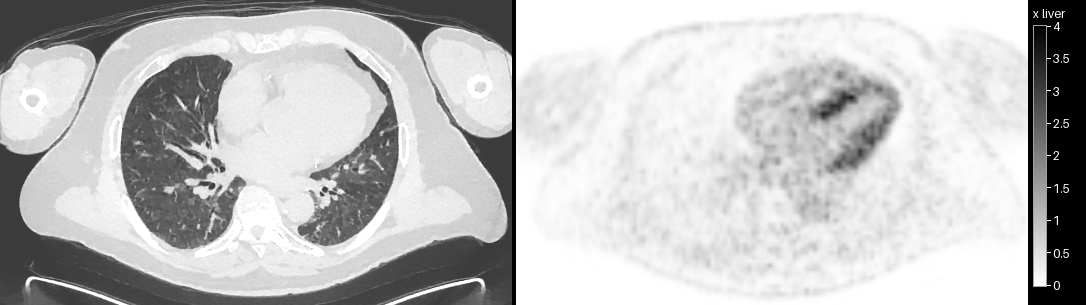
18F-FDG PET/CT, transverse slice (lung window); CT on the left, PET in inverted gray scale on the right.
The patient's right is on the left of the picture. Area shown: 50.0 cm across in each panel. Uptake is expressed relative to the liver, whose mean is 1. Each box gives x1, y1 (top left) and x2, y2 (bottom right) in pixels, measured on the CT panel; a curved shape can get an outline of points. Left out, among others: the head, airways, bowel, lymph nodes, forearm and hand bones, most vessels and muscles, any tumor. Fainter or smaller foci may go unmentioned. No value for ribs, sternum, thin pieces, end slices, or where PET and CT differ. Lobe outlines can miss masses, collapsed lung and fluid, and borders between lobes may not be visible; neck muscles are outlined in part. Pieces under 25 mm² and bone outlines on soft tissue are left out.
Chest.
Outlined structures:
- Left lower lobe: x1=298 y1=170 x2=387 y2=246; mean uptake 0.4 times the liver's
- Right lower lobe: x1=121 y1=161 x2=244 y2=249; mean uptake 0.3 times the liver's
- Right middle lobe: x1=120 y1=54 x2=229 y2=171; mean uptake 0.2 times the liver's
- Left upper lobe: outline 371,71 386,81 398,121 397,169 387,192 322,171 357,149 375,130 379,118 387,110 387,95 and x1=350 y1=52 x2=369 y2=70; mean uptake 0.3 times the liver's
- Myocardium: outline 345,79 364,87 370,96 367,124 347,151 336,157 317,158 315,150 336,144 354,126 360,107 357,96 341,92 311,115 294,111 292,105 307,101 328,85; mean uptake 2.1 times the liver's
- Left atrium: x1=235 y1=135 x2=310 y2=183; mean uptake 0.8 times the liver's
- Right atrium: x1=218 y1=72 x2=265 y2=134; mean uptake 0.8 times the liver's
- Left ventricle: x1=283 y1=93 x2=359 y2=151; mean uptake 1.0 times the liver's
- Right ventricle: x1=264 y1=64 x2=347 y2=104; mean uptake 1.0 times the liver's
- Aorta: x1=284 y1=192 x2=314 y2=222 and x1=264 y1=106 x2=281 y2=130; mean uptake 1.0 times the liver's
- Left deep back muscles: x1=264 y1=245 x2=313 y2=268; mean uptake 0.3 times the liver's
- Right deep back muscles: x1=208 y1=247 x2=254 y2=268; mean uptake 0.3 times the liver's
- Left humerus: x1=468 y1=74 x2=492 y2=97; mean uptake 0.2 times the liver's
- Right humerus: x1=20 y1=88 x2=45 y2=111; mean uptake 0.4 times the liver's
- Sternum: x1=253 y1=38 x2=281 y2=52
- Vertebrae (parts of two levels): x1=229 y1=189 x2=289 y2=252 and x1=253 y1=247 x2=263 y2=257
- Right ribs: x1=138 y1=56 x2=165 y2=80 and x1=111 y1=118 x2=120 y2=160 and outline 123,198 130,201 137,217 150,232 151,240 170,254 154,248 144,240 127,217 121,201 and outline 235,220 240,223 241,228 226,247 204,255 195,254 221,239 231,229
- Left ribs: x1=365 y1=52 x2=391 y2=84 and x1=398 y1=124 x2=408 y2=167 and outline 386,204 387,211 384,218 374,231 354,248 340,252 355,240 371,223 378,210 and outline 277,218 292,235 314,245 323,253 312,254 292,248 274,228 273,224